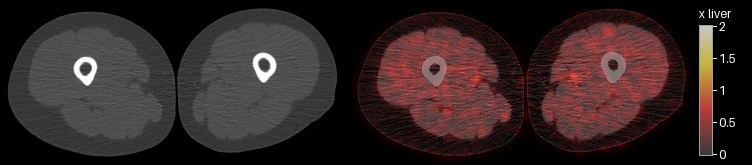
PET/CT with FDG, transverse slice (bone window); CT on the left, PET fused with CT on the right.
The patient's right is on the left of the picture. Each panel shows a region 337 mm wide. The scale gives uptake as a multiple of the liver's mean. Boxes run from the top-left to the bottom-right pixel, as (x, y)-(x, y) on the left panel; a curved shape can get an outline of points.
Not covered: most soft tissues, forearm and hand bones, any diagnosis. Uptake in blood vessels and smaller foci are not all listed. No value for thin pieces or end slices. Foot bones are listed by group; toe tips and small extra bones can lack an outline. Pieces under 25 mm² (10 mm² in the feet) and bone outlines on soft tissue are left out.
The slice passes through the thighs.
The left femur is at (252, 51)-(276, 82), mean uptake 0.1 times the liver's. The right femur is at (73, 55)-(97, 86), mean uptake 0.2 times the liver's.